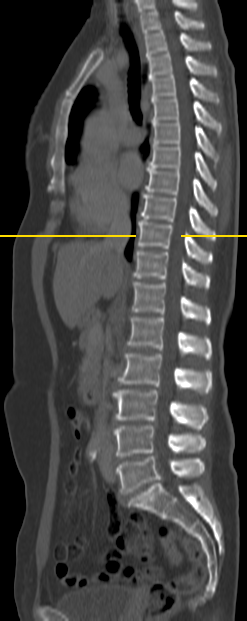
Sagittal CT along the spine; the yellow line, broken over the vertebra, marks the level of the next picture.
The slice is at T10.
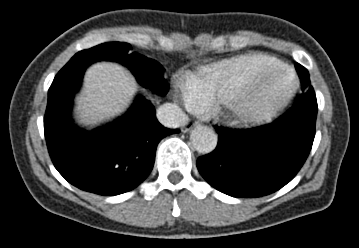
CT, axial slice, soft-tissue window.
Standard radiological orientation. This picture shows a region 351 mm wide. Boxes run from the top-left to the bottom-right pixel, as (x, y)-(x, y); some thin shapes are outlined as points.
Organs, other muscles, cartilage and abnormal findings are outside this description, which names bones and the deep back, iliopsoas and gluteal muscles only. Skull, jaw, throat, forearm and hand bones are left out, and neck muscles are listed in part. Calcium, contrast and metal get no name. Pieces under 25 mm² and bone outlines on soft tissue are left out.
[{"structure": "part of T9", "location": "(172, 204)-(179, 216)"}, {"structure": "T10", "location": "(146, 138)-(205, 199)"}, {"structure": "left paraspinal muscles", "location": "(180, 194)-(238, 223)"}, {"structure": "right paraspinal muscles", "location": "(114, 194)-(171, 223)"}, {"structure": "right ribs", "location": "(45, 73)-(53, 89) and (37, 117)-(42, 137) and (49, 164)-(70, 188) and (106, 194)-(130, 202)"}, {"structure": "left ribs", "location": "(294, 50)-(312, 68) and (316, 90)-(322, 108) and (313, 130)-(319, 152) and (271, 177)-(299, 199) and (200, 182)-(239, 203)"}]